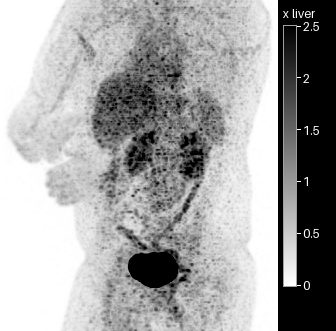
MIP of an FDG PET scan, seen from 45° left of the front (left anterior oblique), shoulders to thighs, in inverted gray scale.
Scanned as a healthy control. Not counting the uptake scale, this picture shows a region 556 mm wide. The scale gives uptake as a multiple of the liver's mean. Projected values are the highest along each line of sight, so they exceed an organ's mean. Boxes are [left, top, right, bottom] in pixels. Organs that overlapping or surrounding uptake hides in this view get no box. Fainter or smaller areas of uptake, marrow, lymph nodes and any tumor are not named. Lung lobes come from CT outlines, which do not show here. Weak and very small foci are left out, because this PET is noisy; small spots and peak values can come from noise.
[{"structure": "heart", "location": "[117, 46, 183, 94]", "uptake": "peak above the display maximum of 2.5 x liver"}, {"structure": "liver", "location": "[88, 71, 168, 157]", "uptake": "around 1.6 on the scale as projected"}, {"structure": "spleen", "location": "[184, 87, 226, 148]", "uptake": "around 1.2 on the scale as projected"}, {"structure": "left kidney", "location": "[173, 126, 211, 183]", "uptake": "peak above the display maximum of 2.5 x liver"}, {"structure": "right kidney", "location": "[116, 125, 161, 178]", "uptake": "peak above the display maximum of 2.5 x liver"}, {"structure": "bladder", "location": "[126, 251, 179, 289]", "uptake": "peak above the display maximum of 2.5 x liver"}]
Further increased uptake at [176, 262, 190, 272] and [178, 274, 187, 282] (highest among them: peak above the display maximum of 2.5 x liver) lies outside the named organs, though on this projection it may overlap them. There is also increased uptake at [147, 249, 178, 261] on this projection (peak above the display maximum of 2.5 x liver).